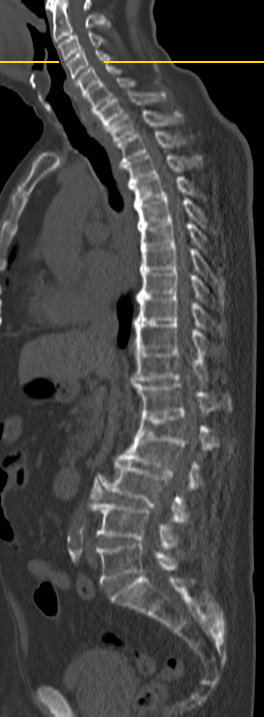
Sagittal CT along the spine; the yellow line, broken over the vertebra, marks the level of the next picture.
The line runs through the body of C4.
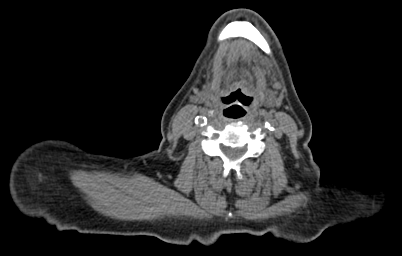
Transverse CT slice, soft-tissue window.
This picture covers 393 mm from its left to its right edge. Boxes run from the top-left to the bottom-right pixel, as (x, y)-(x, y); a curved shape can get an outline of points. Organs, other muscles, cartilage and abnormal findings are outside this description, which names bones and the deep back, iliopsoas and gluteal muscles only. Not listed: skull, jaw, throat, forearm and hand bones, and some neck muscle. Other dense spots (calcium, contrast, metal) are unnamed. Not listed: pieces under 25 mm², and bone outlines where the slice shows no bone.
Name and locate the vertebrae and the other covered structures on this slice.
On this slice:
C4 vertebra: (202, 125)-(264, 178)